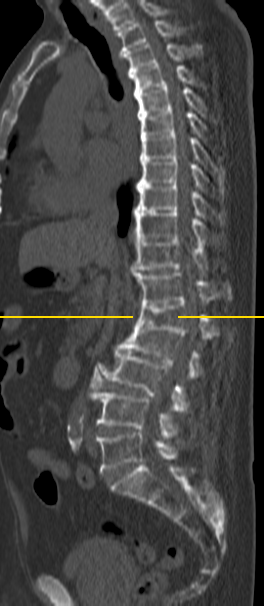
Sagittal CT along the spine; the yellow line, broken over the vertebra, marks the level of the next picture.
The line crosses the L1 vertebral body.
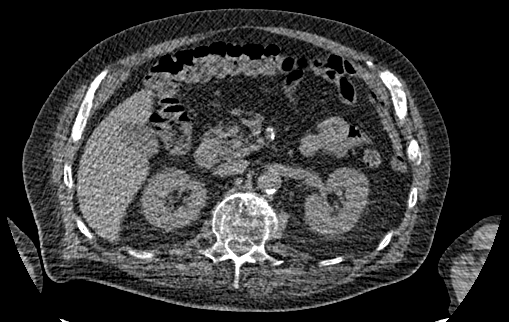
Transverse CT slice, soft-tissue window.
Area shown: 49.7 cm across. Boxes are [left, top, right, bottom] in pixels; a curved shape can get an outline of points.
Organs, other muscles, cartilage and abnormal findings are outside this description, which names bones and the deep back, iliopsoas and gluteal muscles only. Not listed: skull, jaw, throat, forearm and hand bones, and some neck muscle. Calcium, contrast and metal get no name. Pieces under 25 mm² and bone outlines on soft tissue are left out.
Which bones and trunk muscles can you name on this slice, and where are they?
L1 vertebra at [199, 194, 281, 287]. Left 9th rib: [409, 140, 420, 162]. Left 10th rib at [409, 188, 415, 207]. Left 11th rib at [378, 234, 391, 248]. Left 12th rib: [322, 257, 342, 264]. Right 9th rib: [73, 108, 86, 139]. Right 10th rib at [64, 165, 71, 185]. Right 11th rib: [76, 220, 91, 236]. Right 12th rib: [129, 251, 151, 256]. Left deep back muscles: [244, 262, 323, 296]. Right deep back muscles at [165, 258, 231, 287]. The right psoas is at [202, 225, 206, 234].